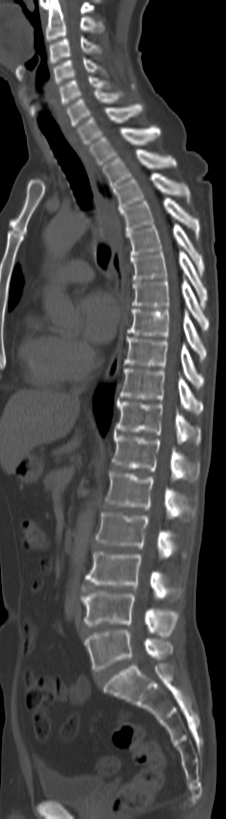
CT, side view through the middle of the spine, bone window.
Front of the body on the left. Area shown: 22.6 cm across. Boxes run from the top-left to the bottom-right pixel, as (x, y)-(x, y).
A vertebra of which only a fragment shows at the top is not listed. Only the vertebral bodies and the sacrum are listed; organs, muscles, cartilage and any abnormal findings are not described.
The vertebral bodies shown are:
- C2: (47, 0)-(66, 41) (only partly shown)
- C3: (50, 42)-(69, 60)
- C4: (54, 63)-(72, 80)
- C5: (60, 84)-(78, 100)
- C6: (68, 102)-(88, 122)
- C7: (78, 122)-(100, 142)
- T1: (91, 140)-(113, 162)
- T2: (104, 160)-(128, 184)
- T3: (116, 182)-(142, 205)
- T4: (122, 204)-(151, 229)
- T5: (129, 228)-(160, 254)
- T6: (134, 255)-(166, 278)
- T7: (135, 282)-(167, 305)
- T8: (132, 312)-(167, 335)
- T9: (128, 339)-(166, 365)
- T10: (122, 369)-(163, 398)
- T11: (118, 402)-(161, 431)
- T12: (113, 436)-(158, 467)
- L1: (108, 474)-(151, 506)
- L2: (97, 513)-(147, 545)
- L3: (89, 552)-(141, 584)
- L4: (84, 591)-(133, 624)
- L5: (86, 630)-(130, 668)
- Sacrum and coccyx: (104, 663)-(201, 803)